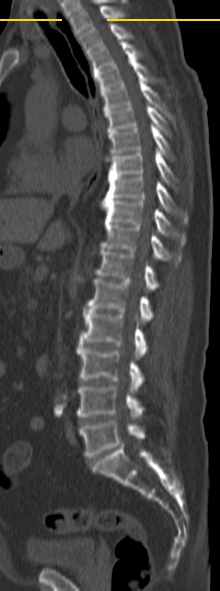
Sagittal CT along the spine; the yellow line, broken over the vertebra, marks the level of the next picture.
The line runs through the body of T1.
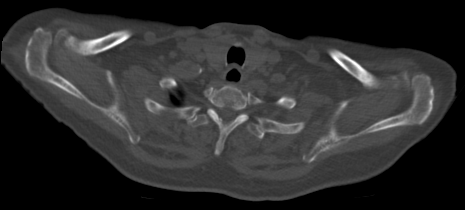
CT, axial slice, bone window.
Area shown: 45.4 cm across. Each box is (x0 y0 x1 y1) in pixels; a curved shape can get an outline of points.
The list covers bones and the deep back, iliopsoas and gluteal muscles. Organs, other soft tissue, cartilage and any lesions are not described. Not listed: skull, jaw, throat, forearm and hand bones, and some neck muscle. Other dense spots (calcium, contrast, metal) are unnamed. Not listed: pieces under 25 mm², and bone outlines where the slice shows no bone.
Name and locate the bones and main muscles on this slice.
[{"structure": "T1 vertebra", "location": "(211 86 245 110) and outline 209,114 216,114 223,123 230,123 237,117 246,115 248,117 230,131 223,141 219,154 215,153 215,145 220,136 220,129"}, {"structure": "part of T2", "location": "(188 114 207 127) and (248 123 263 137) and (208 109 216 113)"}, {"structure": "left 1st rib", "location": "(277 97 294 108) and (251 96 258 102)"}, {"structure": "left 2nd rib", "location": "(256 117 303 133)"}, {"structure": "right 1st rib", "location": "(160 78 176 88)"}, {"structure": "right 2nd rib", "location": "(172 106 200 118) and (146 98 166 113)"}, {"structure": "left clavicle", "location": "outline 329,48 340,51 357,63 374,77 374,83 365,85 332,58 327,51 and (403 75 408 83)"}, {"structure": "right clavicle", "location": "(55 29 132 55)"}, {"structure": "left scapula", "location": "outline 420,74 429,78 433,89 432,108 421,122 360,134 320,152 309,162 307,160 316,143 327,135 328,125 334,117 337,117 334,123 339,134 354,134 380,119 409,109 413,102 410,82 and (368 76 393 92)"}, {"structure": "right scapula", "location": "outline 39,28 52,37 46,56 47,66 101,106 111,105 115,98 106,77 109,75 120,94 118,110 125,117 135,142 99,109 30,73 26,65 26,48"}, {"structure": "left deep back muscles", "location": "(228 129 257 159)"}, {"structure": "right deep back muscles", "location": "(181 125 216 153)"}]